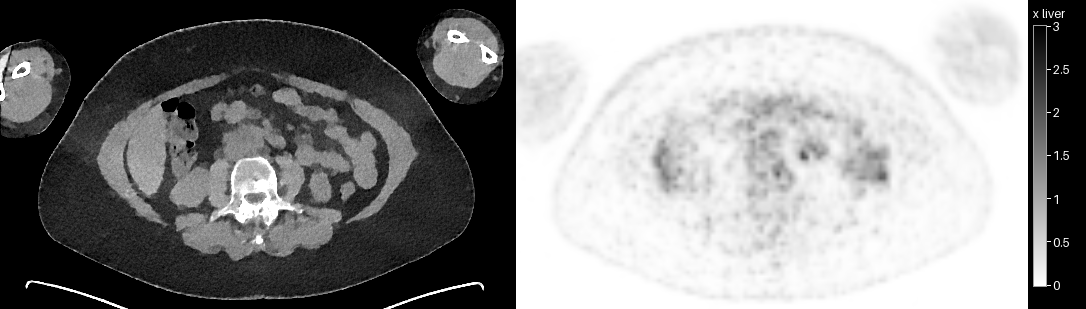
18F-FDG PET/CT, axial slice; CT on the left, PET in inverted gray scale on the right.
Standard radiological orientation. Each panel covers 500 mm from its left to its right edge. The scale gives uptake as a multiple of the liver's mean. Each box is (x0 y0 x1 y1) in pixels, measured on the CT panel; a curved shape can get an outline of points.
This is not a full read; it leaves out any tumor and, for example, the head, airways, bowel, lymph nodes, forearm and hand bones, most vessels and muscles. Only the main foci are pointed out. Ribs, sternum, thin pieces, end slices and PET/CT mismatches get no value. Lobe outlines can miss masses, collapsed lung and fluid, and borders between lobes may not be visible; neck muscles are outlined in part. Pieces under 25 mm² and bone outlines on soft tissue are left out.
Abdomen.
Structures:
Left kidney: (310 173 331 201)
Right kidney: (170 171 205 206)
Liver: (127 107 165 195); mean uptake on this slice 0.7 times the whole liver's mean
Aorta: (250 138 263 152)
IVC: (224 144 248 158); about 0.8 x liver
Left paraspinal muscles: (266 214 328 253); about 0.2 x liver
Right paraspinal muscles: (186 220 251 256); about 0.3 x liver
Left psoas muscle: (278 157 302 198); about 0.2 x liver
Right psoas muscle: (208 162 227 205); about 0.2 x liver
Vertebrae (parts of two levels): (210 157 303 219) and (244 208 251 219) and (264 210 271 224); about 0.7 x liver